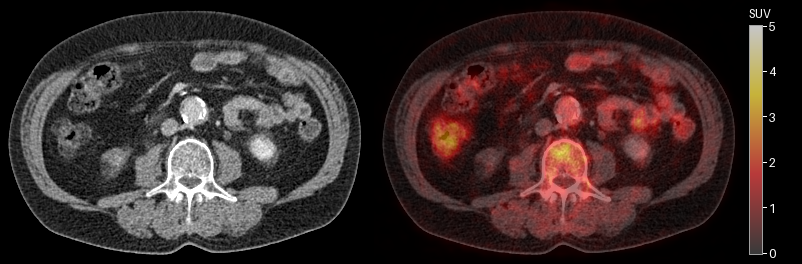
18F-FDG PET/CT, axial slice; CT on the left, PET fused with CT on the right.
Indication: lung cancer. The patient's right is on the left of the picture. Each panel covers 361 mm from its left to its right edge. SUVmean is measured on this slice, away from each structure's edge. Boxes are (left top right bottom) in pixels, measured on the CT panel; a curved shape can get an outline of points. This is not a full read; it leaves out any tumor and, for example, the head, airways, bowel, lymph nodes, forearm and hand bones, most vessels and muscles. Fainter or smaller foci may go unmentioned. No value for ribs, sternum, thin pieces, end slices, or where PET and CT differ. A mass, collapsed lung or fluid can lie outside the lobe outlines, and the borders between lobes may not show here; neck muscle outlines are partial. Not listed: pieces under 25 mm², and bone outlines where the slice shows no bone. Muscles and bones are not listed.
Abdominal level.
Anatomy and uptake:
- Left kidney: (249 136 275 159)
- Right kidney: (103 148 125 167)
- Aorta: (180 97 205 124); SUVmean about 1.6
- Inferior vena cava: (160 119 178 135); SUVmean about 0.7